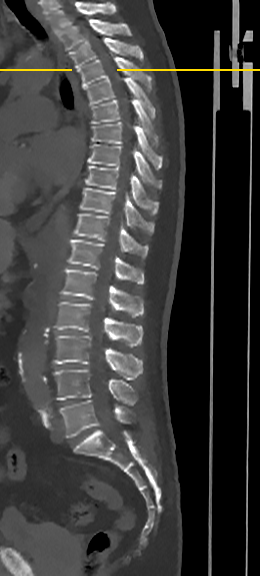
Sagittal CT along the spine; the yellow line, broken over the vertebra, marks the level of the next picture.
Level: T4.
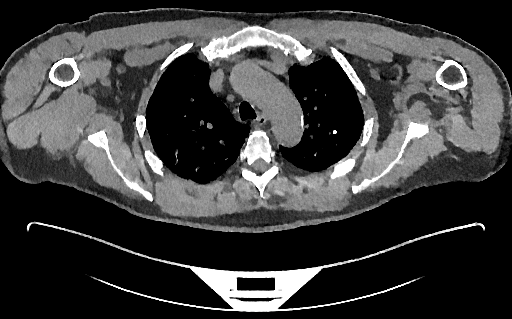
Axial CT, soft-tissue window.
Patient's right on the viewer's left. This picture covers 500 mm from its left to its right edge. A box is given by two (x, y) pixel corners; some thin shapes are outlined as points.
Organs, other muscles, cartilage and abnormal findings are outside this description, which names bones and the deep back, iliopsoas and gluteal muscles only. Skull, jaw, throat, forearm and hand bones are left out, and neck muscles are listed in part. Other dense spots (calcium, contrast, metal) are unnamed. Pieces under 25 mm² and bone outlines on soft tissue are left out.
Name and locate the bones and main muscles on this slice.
The T4 vertebra is at (245, 133)-(272, 164) and (242, 171)-(277, 198). Part of T5: (244, 171)-(255, 176) and (265, 168)-(275, 175). Left 1st rib: (282, 35)-(313, 62). Left 2nd rib at outline (332, 48) (339, 52) (353, 69) (364, 88) (364, 94) (349, 79) (348, 74) (335, 58). Left 3rd rib at (361, 120)-(371, 145). Left 4th rib: (331, 160)-(353, 178). The right 1st rib is at (201, 37)-(228, 60). The right 2nd rib is at (161, 45)-(191, 70). Right 3rd rib: (137, 117)-(145, 138). Right 4th rib: (146, 151)-(162, 175). The sternum is at (225, 26)-(286, 52). Left humerus at (437, 61)-(467, 89). Right humerus at (49, 58)-(79, 86). The left scapula is at outline (411, 124) (426, 127) (426, 135) (411, 139) (404, 148) (403, 155) (386, 175) (356, 193) (353, 190) (356, 185) (380, 177) (398, 158). Right scapula at outline (100, 131) (105, 134) (112, 163) (129, 182) (146, 191) (151, 199) (130, 189) (110, 163) (107, 154) (89, 143) (89, 136). Left deep back muscles at (268, 177)-(299, 201). Right deep back muscles at (221, 182)-(257, 204).